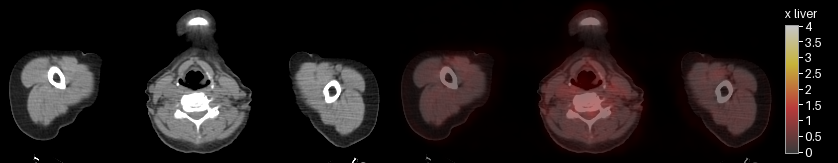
FDG PET/CT, axial slice; left: CT; right: fused PET/CT.
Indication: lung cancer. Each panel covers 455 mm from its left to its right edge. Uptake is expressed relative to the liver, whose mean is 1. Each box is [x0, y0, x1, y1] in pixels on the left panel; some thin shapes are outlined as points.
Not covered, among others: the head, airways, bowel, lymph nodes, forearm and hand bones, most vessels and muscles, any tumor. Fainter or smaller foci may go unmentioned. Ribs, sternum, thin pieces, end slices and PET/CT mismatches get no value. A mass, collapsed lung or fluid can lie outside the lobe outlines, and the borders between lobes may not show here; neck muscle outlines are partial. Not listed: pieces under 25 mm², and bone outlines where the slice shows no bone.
The slice passes through the middle of the neck.
Outlined structures:
- Left paraspinal muscles (part): [203, 122, 217, 135]
- Right paraspinal muscles (part): [178, 127, 186, 132]
- Left humerus: [324, 81, 340, 102]; about 0.2 x liver
- Right humerus: [48, 67, 64, 88]; about 0.2 x liver
- Cervical vertebrae (parts of two levels): [183, 93, 202, 105] and [182, 97, 211, 111] and outline 217,106 218,113 212,117 205,118 197,129 196,124 192,120 184,116 175,115 175,112 178,110 197,121 209,110